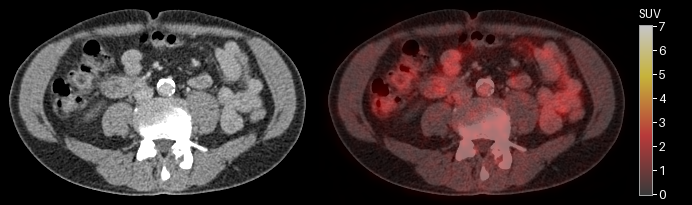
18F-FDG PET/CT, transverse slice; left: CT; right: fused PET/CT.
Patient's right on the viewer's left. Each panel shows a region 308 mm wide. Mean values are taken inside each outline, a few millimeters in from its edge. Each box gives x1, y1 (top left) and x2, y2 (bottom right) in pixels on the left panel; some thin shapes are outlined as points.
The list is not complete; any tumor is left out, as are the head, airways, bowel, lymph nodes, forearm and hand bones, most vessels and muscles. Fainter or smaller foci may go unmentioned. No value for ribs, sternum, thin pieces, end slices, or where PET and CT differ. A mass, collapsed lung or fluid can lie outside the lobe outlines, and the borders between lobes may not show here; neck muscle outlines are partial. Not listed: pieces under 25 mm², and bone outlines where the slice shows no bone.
Abdomen.
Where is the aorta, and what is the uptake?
At x1=158 y1=78 x2=174 y2=94; SUVmean 1.6.
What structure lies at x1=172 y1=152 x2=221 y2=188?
Left deep back muscles, SUVmean 0.8.
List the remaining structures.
Right deep back muscles: x1=98 y1=155 x2=158 y2=188; SUVmean 0.7
Inferior vena cava: x1=135 y1=86 x2=152 y2=101
Left psoas: x1=189 y1=92 x2=217 y2=131; SUVmean 0.8
Right psoas: x1=102 y1=102 x2=131 y2=134; SUVmean 0.8
Vertebrae (parts of two levels): outline 174,108 181,108 190,119 188,141 205,150 189,146 192,164 185,169 182,167 185,153 173,147 176,140 154,138 153,146 137,159 140,142 145,138 140,135 140,128 162,122 and x1=145 y1=150 x2=155 y2=156 and x1=174 y1=151 x2=181 y2=156 and x1=162 y1=170 x2=169 y2=178; SUVmean 1.2